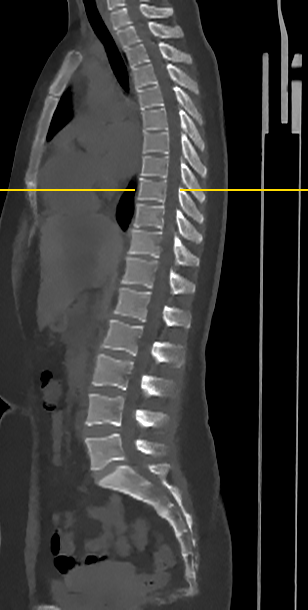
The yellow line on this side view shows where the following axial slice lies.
The line crosses the T9 vertebral body.
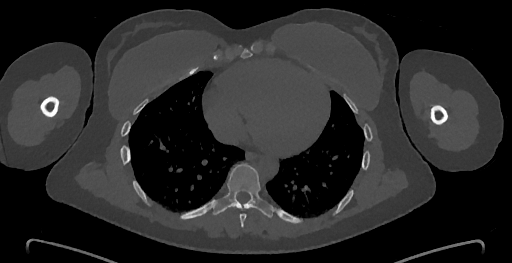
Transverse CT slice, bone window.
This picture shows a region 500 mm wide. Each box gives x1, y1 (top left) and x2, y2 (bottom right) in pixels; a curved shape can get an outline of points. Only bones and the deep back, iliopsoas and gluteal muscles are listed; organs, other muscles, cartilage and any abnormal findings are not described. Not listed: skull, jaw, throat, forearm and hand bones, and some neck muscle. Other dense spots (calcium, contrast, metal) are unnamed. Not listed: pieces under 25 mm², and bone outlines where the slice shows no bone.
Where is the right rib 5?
At x1=134 y1=98 x2=148 y2=114.
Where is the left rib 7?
At x1=361 y1=151 x2=370 y2=168.
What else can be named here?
Part of T8: x1=239 y1=214 x2=244 y2=227
Right rib 8: x1=132 y1=180 x2=150 y2=205
Right humerus: x1=40 y1=96 x2=59 y2=116
Left paraspinal muscles: x1=246 y1=212 x2=293 y2=236
Right rib 7: x1=121 y1=145 x2=130 y2=164
Right rib 9: x1=180 y1=199 x2=218 y2=219
Left rib 8: x1=334 y1=189 x2=353 y2=214
Left rib 6: x1=363 y1=123 x2=371 y2=140
Left humerus: x1=430 y1=105 x2=449 y2=124
T9: x1=213 y1=165 x2=272 y2=218
Left rib 9: x1=270 y1=204 x2=302 y2=223
Left rib 5: x1=343 y1=94 x2=357 y2=113
Sternum: x1=240 y1=49 x2=252 y2=57
Right rib 6: x1=121 y1=120 x2=130 y2=136
Right paraspinal muscles: x1=200 y1=211 x2=237 y2=233